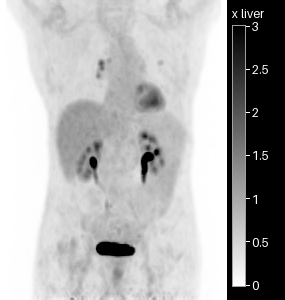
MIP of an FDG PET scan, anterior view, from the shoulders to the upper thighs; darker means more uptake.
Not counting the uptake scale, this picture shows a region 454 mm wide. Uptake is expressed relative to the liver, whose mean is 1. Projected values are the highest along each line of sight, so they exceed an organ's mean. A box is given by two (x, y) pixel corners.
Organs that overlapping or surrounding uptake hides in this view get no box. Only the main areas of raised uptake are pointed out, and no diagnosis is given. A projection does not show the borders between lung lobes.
Visible uptake, head to foot:
Heart: (101, 69)-(167, 118); peak uptake 2.3 times the liver's mean
Liver: (55, 95)-(137, 178); projected value about 1.1 x the liver's mean
Left kidney: (135, 127)-(168, 178); peak above 3 times the liver's mean, the top of the scale
Right kidney: (73, 139)-(104, 183); peak above 3 times the liver's mean, the top of the scale
Urinary bladder: (94, 239)-(135, 258); peak above 3 times the liver's mean, the top of the scale
A focus of increased uptake lies in the chest, right of the midline, at (98, 59)-(104, 65); peak uptake 2.0 times the liver's mean.